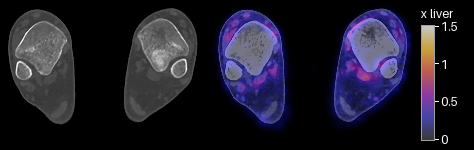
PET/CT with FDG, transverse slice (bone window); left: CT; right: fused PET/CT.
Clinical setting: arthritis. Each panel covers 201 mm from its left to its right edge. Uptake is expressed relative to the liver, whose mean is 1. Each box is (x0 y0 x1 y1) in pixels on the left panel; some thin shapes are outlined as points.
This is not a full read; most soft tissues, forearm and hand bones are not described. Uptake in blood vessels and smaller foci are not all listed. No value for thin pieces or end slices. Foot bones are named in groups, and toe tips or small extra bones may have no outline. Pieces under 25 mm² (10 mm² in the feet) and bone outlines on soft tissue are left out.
The slice passes through the ankles or feet.
[{"structure": "left fibula", "location": "(170 58 187 78)", "uptake": "mean uptake 0.2 times the liver's"}, {"structure": "right fibula", "location": "(14 59 32 80)", "uptake": "mean uptake 0.1 times the liver's"}, {"structure": "left tibia", "location": "(139 18 188 70)", "uptake": "mean uptake 0.1 times the liver's"}, {"structure": "right tibia", "location": "(16 21 66 74)", "uptake": "mean uptake 0.1 times the liver's"}]